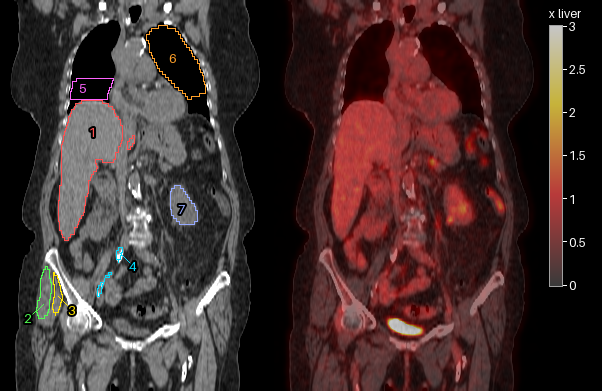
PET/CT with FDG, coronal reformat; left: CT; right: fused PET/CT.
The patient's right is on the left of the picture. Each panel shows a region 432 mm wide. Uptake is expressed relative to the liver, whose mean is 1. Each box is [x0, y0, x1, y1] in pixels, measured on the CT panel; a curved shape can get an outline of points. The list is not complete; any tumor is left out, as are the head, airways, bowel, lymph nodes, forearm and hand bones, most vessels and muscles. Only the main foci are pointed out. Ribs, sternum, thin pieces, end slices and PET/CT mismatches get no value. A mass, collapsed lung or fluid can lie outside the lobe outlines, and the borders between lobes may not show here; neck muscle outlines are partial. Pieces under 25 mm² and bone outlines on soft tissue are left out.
The plane lies in the middle of the trunk.
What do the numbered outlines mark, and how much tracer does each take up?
1: liver, here 1.0 times the whole liver's mean
2: right gluteus medius, mean uptake 0.3 times the liver's
3: right gluteus minimus, mean uptake 0.3 times the liver's
4: right iliac artery
5: right middle lobe, mean uptake 0.3 times the liver's
6: left upper lobe, mean uptake 0.3 times the liver's
7: left kidney, mean uptake 1.1 times the liver's
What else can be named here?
Urinary bladder: [113, 319, 148, 337]; peak over 3 x liver, where the scale ends
Left lower lobe: [188, 94, 208, 118]
Right lower lobe: [68, 100, 77, 112]
Right upper lobe: [72, 22, 118, 80]; mean uptake 0.3 times the liver's
Pancreas: [103, 178, 117, 205] and [159, 163, 169, 171]; mean uptake 0.7 times the liver's
Stomach: [145, 125, 186, 165]; mean uptake 0.7 times the liver's
Left thyroid lobe: [142, 6, 148, 18]
Myocardium: outline 157,88 172,88 173,91 179,91 183,97 185,108 183,115 177,121 171,121 170,124 151,124 150,121 146,121 144,118 142,109 145,109 145,112 152,119 172,119 179,112 180,103 177,97 173,93 151,93 151,91 156,91
Right atrium: [109, 88, 139, 118]; mean uptake 0.8 times the liver's
Left ventricle: [140, 94, 179, 118]; mean uptake 0.8 times the liver's
Aorta: [121, 41, 142, 96] and [129, 172, 141, 199]; mean uptake 0.8 times the liver's
Left iliac artery: [149, 250, 158, 265]
Left external iliac artery: [171, 297, 177, 312]
Left iliac vein: [135, 247, 149, 262]
Left external iliac or femoral vein: [170, 310, 176, 324]
Right iliac vein: [121, 235, 127, 249]
Right external iliac vein: [97, 294, 103, 306]
Inferior vena cava: outline 123,119 132,119 134,122 134,134 126,141 126,162 122,172 123,193 128,200 126,209 121,209 119,205 119,181 116,174 116,166 114,165 116,153 119,152 119,147 123,140; mean uptake 0.8 times the liver's
Portal and splenic vein: [96, 160, 100, 162] and [158, 160, 161, 162]
Pulmonary artery: [135, 56, 154, 80]; mean uptake 0.7 times the liver's
Left gluteus medius: [220, 303, 224, 312]
Left gluteus minimus: [209, 291, 223, 315]
Left iliopsoas: outline 210,282 213,282 212,287 199,300 194,310 196,316 201,316 204,325 204,334 201,340 195,343 188,334 187,328 179,315 179,307 182,307 183,303 186,300 190,300 191,297 197,297; mean uptake 0.3 times the liver's
Right iliopsoas: outline 108,250 109,262 96,282 93,299 91,302 83,302 75,288 68,281 68,278 65,277 64,269 69,275 74,275 75,278 85,278 85,281 88,282 97,263 100,262 104,253 107,253 and [64, 332, 76, 349]; mean uptake 0.3 times the liver's
Left ilium: outline 221,272 226,272 229,284 220,287 197,315 196,310 199,303 209,293; mean uptake 0.4 times the liver's
Left pubic bone: outline 163,325 178,325 177,331 174,334 168,334 167,337 154,337 150,343 146,343 141,349 134,349 132,344 137,344 138,341 145,341 150,335 158,332
Right ilium and acetabulum: outline 48,250 56,250 61,271 80,299 87,303 87,306 99,316 101,327 89,327 89,322 82,312 70,312 68,300 62,290 58,275 46,262 45,256; mean uptake 0.5 times the liver's
Right pubic bone: [116, 338, 131, 349]
Left clavicle: [164, 3, 170, 12]
Right clavicle: [100, 3, 104, 8]
Right femur: [67, 313, 88, 331]; mean uptake 0.2 times the liver's
Vertebrae (parts of three levels): [136, 210, 139, 212] and [127, 216, 149, 237] and [130, 241, 137, 243] and [139, 241, 142, 246]
Right ribs: [102, 19, 107, 24] and [70, 59, 72, 62] and [67, 72, 71, 77] and [66, 84, 69, 93] and [64, 100, 69, 108] and [63, 119, 66, 124] and [59, 138, 60, 143] and [54, 163, 57, 168]
Left ribs: [164, 19, 170, 24] and [182, 34, 186, 43] and [199, 59, 203, 65] and [203, 69, 207, 77] and [206, 81, 210, 90] and [207, 100, 210, 108] and [210, 119, 213, 127] and [218, 138, 221, 149] and [223, 172, 226, 180]